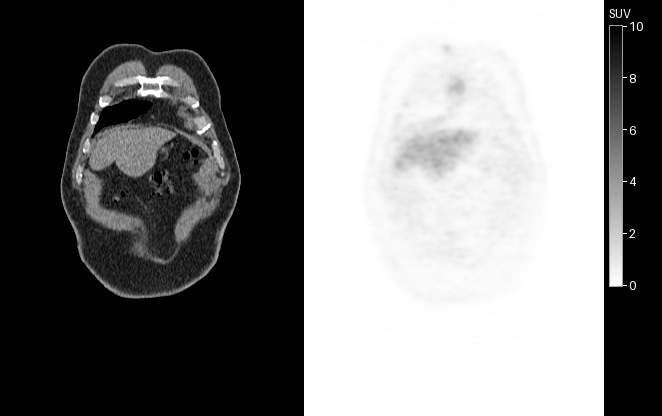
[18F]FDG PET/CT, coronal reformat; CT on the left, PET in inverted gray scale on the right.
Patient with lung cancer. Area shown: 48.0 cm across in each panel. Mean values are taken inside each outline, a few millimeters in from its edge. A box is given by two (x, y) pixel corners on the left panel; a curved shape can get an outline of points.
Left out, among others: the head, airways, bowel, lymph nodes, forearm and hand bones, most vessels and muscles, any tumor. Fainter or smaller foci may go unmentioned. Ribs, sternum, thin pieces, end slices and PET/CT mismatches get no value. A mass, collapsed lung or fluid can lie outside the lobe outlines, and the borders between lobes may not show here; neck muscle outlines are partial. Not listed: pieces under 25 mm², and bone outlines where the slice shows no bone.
The plane lies in the front part of the trunk.
Outlined structures:
Liver: (88, 127)-(175, 177); SUVmean 2.4
Right middle lobe: (94, 99)-(151, 132); SUVmean 0.3, well below the liver
Stomach: (159, 146)-(167, 155)
Sternum: (139, 77)-(161, 96)
Right rib: (90, 114)-(91, 123)